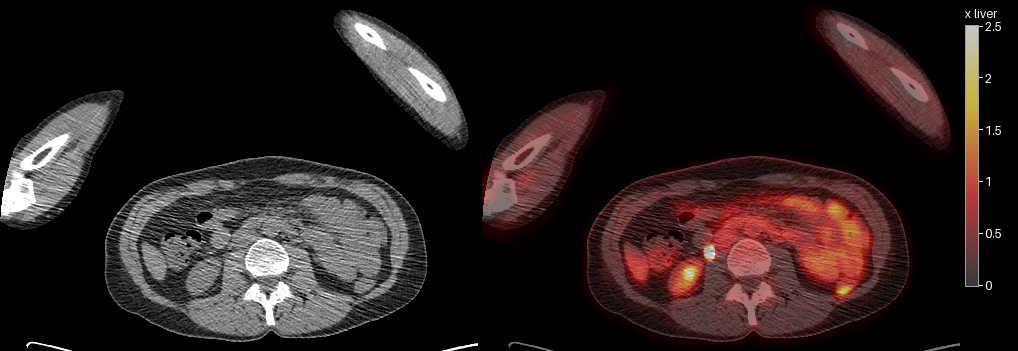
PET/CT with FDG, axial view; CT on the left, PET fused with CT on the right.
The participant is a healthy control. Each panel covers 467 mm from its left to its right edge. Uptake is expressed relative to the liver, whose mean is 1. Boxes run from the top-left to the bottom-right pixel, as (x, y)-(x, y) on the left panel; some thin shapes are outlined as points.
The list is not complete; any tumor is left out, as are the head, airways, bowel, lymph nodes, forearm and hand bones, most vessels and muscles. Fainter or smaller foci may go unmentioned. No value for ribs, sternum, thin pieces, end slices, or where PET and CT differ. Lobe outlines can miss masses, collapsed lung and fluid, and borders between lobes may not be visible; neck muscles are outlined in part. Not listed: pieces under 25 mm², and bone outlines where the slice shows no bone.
Abdominal level.
The right kidney is at (184, 259)-(221, 295), mean uptake 1.4 times the liver's. The liver is at (141, 242)-(166, 281), mean uptake on this slice 0.8 times the whole liver's mean. Aorta (262, 220)-(280, 236): mean uptake 0.8 times the liver's. Inferior vena cava (233, 230)-(255, 246): mean uptake 0.9 times the liver's. The left deep back muscles are at (277, 294)-(344, 331), mean uptake 0.2 times the liver's. Right deep back muscles (194, 301)-(262, 333): mean uptake 0.2 times the liver's. The left psoas is at (289, 246)-(313, 282), mean uptake 0.2 times the liver's. Right psoas (223, 251)-(243, 290): mean uptake 0.2 times the liver's. Right humerus at (11, 198)-(30, 212). Vertebrae (parts of two levels) (246, 238)-(288, 274) and (280, 283)-(290, 296) and (244, 285)-(257, 299) and outline (278, 288) (282, 289) (283, 297) (271, 309) (273, 324) (268, 324) (266, 309) (260, 302) (252, 299) (252, 292) (259, 291) (268, 301) (271, 299) (272, 292): mean uptake 0.6 times the liver's.
Increased uptake in or close to the right kidney lies at (203, 269)-(211, 278); peak over 2.5 x liver, where the scale ends.
There is increased uptake at (222, 246)-(232, 258) (peak over 2.5 x liver, where the scale ends).